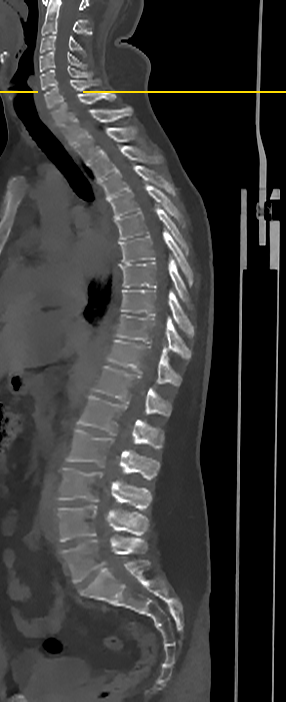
The yellow line on this side view shows where the following axial slice lies.
Level: C6.
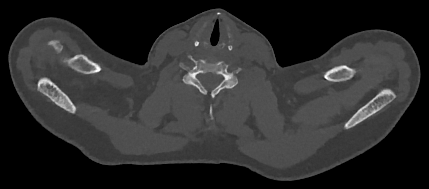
Axial CT, bone window.
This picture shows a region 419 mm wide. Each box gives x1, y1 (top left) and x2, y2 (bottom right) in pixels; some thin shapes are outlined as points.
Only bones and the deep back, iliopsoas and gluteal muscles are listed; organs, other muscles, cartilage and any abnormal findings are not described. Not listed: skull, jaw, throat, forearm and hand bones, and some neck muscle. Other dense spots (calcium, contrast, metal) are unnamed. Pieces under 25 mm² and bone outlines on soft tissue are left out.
On this slice:
C6 vertebra: x1=187 y1=55 x2=232 y2=76 and x1=218 y1=80 x2=238 y2=91 and x1=182 y1=78 x2=201 y2=90 and x1=233 y1=68 x2=241 y2=73 and x1=181 y1=65 x2=189 y2=68
Part of C7: x1=208 y1=98 x2=213 y2=127
Left clavicle: x1=322 y1=65 x2=352 y2=81
Right clavicle: x1=70 y1=55 x2=104 y2=73
Left scapula: outline 386,89 393,95 390,102 349,130 342,131 343,126 359,109
Right scapula: outline 44,80 52,83 71,100 77,116 59,107 39,90 39,85 and x1=39 y1=40 x2=61 y2=61
Left deep back muscles (part): x1=218 y1=96 x2=245 y2=128
Right deep back muscles (part): x1=175 y1=95 x2=200 y2=125